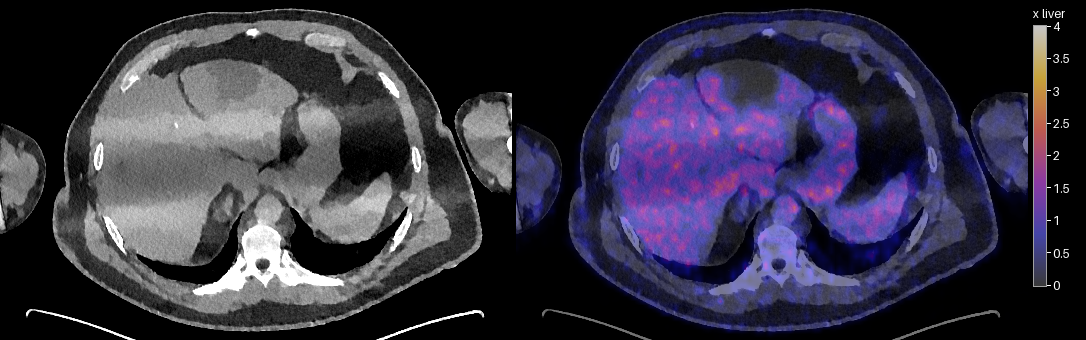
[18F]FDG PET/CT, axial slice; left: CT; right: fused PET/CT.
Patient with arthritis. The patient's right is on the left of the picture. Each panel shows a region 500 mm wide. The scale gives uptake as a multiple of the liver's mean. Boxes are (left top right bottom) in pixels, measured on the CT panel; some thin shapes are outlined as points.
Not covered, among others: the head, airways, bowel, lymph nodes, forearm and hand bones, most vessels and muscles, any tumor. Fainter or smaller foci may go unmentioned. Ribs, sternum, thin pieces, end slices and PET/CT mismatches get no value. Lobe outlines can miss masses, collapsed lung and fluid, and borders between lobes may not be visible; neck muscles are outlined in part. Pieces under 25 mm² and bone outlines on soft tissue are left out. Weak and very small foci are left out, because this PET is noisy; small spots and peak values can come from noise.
Lower chest and upper abdomen.
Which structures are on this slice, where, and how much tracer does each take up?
Right adrenal gland at (222 194 232 213). Liver, (103 60 297 263), mean uptake on this slice 1.1 times the whole liver's mean. Left lower lobe outline 293,210 306,224 312,238 332,247 367,243 402,215 403,220 369,262 337,274 319,274 301,265 293,252 292,237 296,229: mean uptake 0.3 times the liver's. Right lower lobe outline 235,224 237,246 234,257 226,271 212,282 170,279 141,260 166,266 208,266 229,242: mean uptake 0.3 times the liver's. Spleen, (310 172 392 242), mean uptake 1.1 times the liver's. Stomach, (278 100 341 205), mean uptake 1.1 times the liver's; in or next to it: peak uptake 2.3 times the liver's mean. The aorta is at (255 195 281 223), mean uptake 1.1 times the liver's. The inferior vena cava is at (228 179 240 195). The left deep back muscles are at (269 279 328 303), mean uptake 0.3 times the liver's. The right deep back muscles are at (204 279 262 308), mean uptake 0.3 times the liver's. The left humerus is at (508 135 511 151). Vertebrae (parts of two levels) (233 226 294 289) and (256 275 271 285): mean uptake 0.7 times the liver's. Right ribs: (121 75 137 89) and (94 142 102 169) and (104 216 123 252) and outline 240,255 244,265 229,287 208,294 195,294 192,291 218,281 235,265. Left ribs: (378 71 397 95) and (412 147 420 171) and (391 213 411 249) and outline 283,252 303,269 316,275 340,279 344,284 323,285 300,281 282,263.